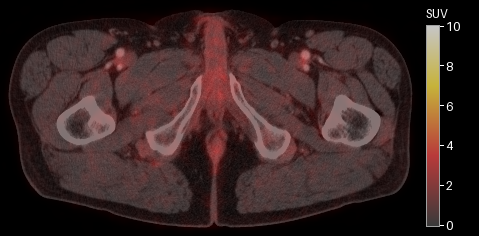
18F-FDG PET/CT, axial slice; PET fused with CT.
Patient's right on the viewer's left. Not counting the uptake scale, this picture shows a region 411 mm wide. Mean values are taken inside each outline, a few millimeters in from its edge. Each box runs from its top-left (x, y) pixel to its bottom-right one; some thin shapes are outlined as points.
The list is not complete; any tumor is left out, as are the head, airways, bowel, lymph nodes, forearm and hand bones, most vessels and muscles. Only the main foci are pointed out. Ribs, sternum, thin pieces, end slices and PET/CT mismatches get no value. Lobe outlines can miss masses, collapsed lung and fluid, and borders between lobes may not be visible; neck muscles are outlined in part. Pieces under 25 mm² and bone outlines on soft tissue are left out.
Pelvis.
The left gluteus maximus is at (240, 154) to (382, 210), SUVmean 0.6. Right gluteus maximus, (54, 154) to (187, 210), SUVmean 0.6. Left iliopsoas (318, 74) to (342, 99): SUVmean 0.8. Right iliopsoas, (84, 74) to (111, 101), SUVmean 0.9. The left inferior pubic (ischiopubic) ramus and ischium are at outline (229, 74) (233, 74) (243, 98) (256, 113) (269, 125) (285, 129) (290, 135) (287, 148) (276, 158) (264, 158) (258, 151) (255, 145) (257, 135) (232, 98), SUVmean 1.0. Right inferior pubic (ischiopubic) ramus and ischium outline (200, 75) (199, 99) (183, 128) (179, 144) (170, 154) (154, 150) (146, 132) (167, 125) (180, 113) (191, 94) (191, 86): SUVmean 1.0. Left femur (322, 95) to (380, 146): SUVmean 0.6. The right femur is at (57, 96) to (114, 144), SUVmean 0.7.